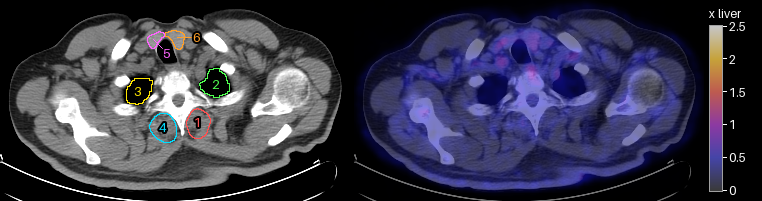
18F-FDG PET/CT, axial view; left: CT; right: fused PET/CT.
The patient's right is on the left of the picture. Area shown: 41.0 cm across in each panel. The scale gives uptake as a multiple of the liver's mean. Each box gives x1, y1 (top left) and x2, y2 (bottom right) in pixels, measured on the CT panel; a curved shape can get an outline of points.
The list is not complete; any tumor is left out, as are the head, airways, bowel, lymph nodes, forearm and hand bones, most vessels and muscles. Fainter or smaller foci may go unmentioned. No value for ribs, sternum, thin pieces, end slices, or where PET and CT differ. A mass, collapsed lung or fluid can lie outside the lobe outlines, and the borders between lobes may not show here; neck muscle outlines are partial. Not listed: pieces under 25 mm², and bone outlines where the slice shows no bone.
Lower neck and top of the chest.
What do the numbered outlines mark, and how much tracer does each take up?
1: left paraspinal muscles, about 0.3 x liver
2: upper lobe of the left lung
3: upper lobe of the right lung
4: right paraspinal muscles, about 0.4 x liver
5: right lobe of the thyroid
6: left lobe of the thyroid, about 0.7 x liver
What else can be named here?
Left clavicle: x1=205 y1=33 x2=227 y2=52
Right clavicle: x1=112 y1=40 x2=128 y2=60
Left humerus: x1=273 y1=68 x2=309 y2=111; about 0.1 x liver
Right humerus: x1=53 y1=94 x2=74 y2=109
Left scapula: x1=252 y1=96 x2=288 y2=115 and x1=269 y1=125 x2=292 y2=144; about 0.5 x liver
Right scapula: outline 73,100 78,104 82,116 102,134 90,136 85,141 86,146 97,155 99,161 96,163 87,161 84,150 74,138 72,126 56,117 60,103 70,104; about 0.5 x liver
Vertebrae (parts of two levels): x1=161 y1=72 x2=189 y2=92 and outline 182,92 189,92 208,102 207,107 196,105 189,111 183,122 182,134 170,113 148,111 151,105 158,103 169,93 172,93 172,104 177,108 181,107 185,101; about 0.5 x liver
Right ribs: x1=115 y1=76 x2=129 y2=86 and x1=155 y1=79 x2=159 y2=83 and x1=146 y1=95 x2=156 y2=107 and x1=115 y1=104 x2=136 y2=114
Left ribs: x1=220 y1=64 x2=233 y2=74 and x1=195 y1=90 x2=242 y2=105